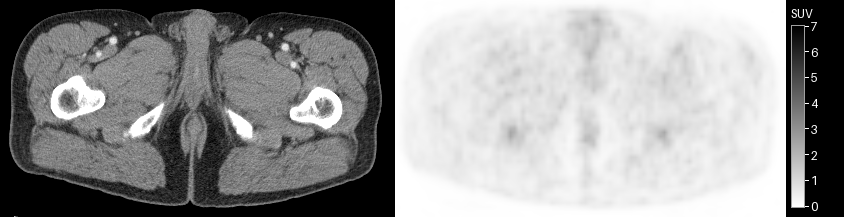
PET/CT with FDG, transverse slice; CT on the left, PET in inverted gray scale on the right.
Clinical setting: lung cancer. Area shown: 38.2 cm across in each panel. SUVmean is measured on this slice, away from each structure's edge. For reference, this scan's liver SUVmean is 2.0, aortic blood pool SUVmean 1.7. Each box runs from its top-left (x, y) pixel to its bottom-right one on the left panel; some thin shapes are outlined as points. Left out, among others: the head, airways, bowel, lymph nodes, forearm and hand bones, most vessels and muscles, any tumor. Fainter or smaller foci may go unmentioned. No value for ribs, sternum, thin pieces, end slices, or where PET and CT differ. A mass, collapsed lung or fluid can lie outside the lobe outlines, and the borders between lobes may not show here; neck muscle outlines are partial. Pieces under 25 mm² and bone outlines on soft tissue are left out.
Pelvis.
On this slice:
- Left gluteus maximus: (223, 139) to (349, 192); SUVmean 0.6
- Right gluteus maximus: (35, 132) to (162, 186); SUVmean 0.6
- Left inferior pubic (ischiopubic) ramus and ischium: (226, 109) to (252, 138)
- Right inferior pubic (ischiopubic) ramus and ischium: (129, 102) to (163, 137); SUVmean 0.9
- Left femur: (290, 87) to (342, 128); SUVmean 0.6
- Right femur: (51, 76) to (104, 119); SUVmean 0.6